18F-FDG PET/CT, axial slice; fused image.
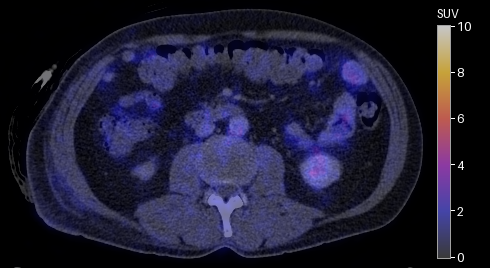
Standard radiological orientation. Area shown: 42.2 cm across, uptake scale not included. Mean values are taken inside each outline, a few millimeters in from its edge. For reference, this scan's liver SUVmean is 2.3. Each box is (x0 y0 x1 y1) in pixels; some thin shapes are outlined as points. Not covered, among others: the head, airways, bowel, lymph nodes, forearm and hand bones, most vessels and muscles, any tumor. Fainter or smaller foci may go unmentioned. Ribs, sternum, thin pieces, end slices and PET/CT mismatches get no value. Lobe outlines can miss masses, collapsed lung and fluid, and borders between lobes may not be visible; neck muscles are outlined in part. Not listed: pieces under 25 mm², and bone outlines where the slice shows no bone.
Abdominal level.
Left kidney (300 153 340 187): SUVmean 2.0, similar to the liver. The right kidney is at (134 162 154 178). The aorta is at (229 115 248 134), SUVmean 2.0, similar to the liver. Inferior vena cava at (195 122 214 135). The left deep back muscles are at (234 204 305 244), SUVmean 0.8. Right deep back muscles (146 204 219 244): SUVmean 0.8. Left psoas, (255 145 282 194), SUVmean 0.9. Right psoas, (169 145 196 192), SUVmean 1.0. The vertebrae (parts of two levels) are at (241 193 247 204) and outline 211,195 219,196 223,204 227,204 229,199 235,196 239,196 242,202 228,215 230,235 224,235 223,216 217,205 208,203.